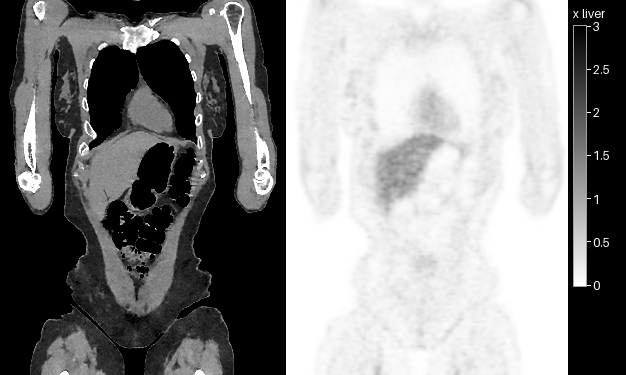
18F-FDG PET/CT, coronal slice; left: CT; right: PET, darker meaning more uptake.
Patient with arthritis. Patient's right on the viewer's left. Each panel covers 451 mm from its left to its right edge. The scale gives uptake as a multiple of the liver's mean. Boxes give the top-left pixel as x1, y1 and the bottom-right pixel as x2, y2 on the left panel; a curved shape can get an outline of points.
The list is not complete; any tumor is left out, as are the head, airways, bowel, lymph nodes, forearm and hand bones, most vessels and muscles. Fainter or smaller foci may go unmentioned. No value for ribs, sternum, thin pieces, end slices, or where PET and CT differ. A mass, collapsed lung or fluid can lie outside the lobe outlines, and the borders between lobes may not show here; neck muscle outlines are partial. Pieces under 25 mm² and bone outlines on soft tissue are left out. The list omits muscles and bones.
The plane lies in the front part of the trunk.
The liver is at x1=85 y1=130 x2=161 y2=218, here 1.1 times the whole liver's mean. Left lower lobe at x1=185 y1=129 x2=196 y2=139. Right middle lobe, x1=87 y1=90 x2=127 y2=145, mean uptake 0.1 times the liver's. Left upper lobe, x1=136 y1=40 x2=195 y2=134, mean uptake 0.1 times the liver's. Right upper lobe x1=87 y1=45 x2=137 y2=91: mean uptake 0.1 times the liver's. The stomach is at x1=124 y1=139 x2=177 y2=209, mean uptake 0.2 times the liver's. Myocardium at x1=159 y1=106 x2=172 y2=129. Left ventricle at x1=165 y1=119 x2=168 y2=125. Right ventricle, x1=129 y1=86 x2=162 y2=130, mean uptake 0.7 times the liver's.